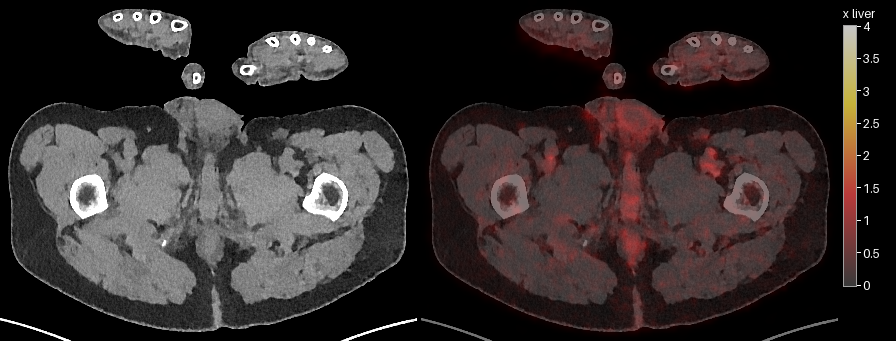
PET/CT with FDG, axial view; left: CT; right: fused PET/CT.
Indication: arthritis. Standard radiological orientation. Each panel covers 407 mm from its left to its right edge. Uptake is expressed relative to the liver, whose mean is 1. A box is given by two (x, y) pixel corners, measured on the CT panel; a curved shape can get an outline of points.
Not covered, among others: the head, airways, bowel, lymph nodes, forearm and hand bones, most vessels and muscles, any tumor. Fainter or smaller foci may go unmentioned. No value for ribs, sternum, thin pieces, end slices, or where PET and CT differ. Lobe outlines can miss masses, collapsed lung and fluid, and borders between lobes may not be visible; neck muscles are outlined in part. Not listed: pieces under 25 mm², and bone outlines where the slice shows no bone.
Upper thighs.
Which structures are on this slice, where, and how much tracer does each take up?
Left gluteus maximus (234, 233)-(357, 300): mean uptake 0.2 times the liver's. Right gluteus maximus, (64, 233)-(192, 301), mean uptake 0.2 times the liver's. Left femur (303, 172)-(348, 220): mean uptake 0.3 times the liver's. The right femur is at (70, 174)-(107, 219), mean uptake 0.3 times the liver's.